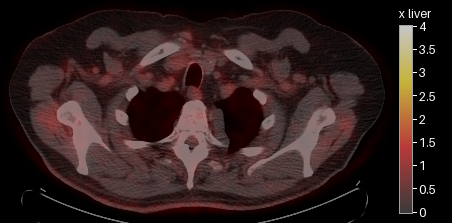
18F-FDG PET/CT, axial slice; PET fused with CT.
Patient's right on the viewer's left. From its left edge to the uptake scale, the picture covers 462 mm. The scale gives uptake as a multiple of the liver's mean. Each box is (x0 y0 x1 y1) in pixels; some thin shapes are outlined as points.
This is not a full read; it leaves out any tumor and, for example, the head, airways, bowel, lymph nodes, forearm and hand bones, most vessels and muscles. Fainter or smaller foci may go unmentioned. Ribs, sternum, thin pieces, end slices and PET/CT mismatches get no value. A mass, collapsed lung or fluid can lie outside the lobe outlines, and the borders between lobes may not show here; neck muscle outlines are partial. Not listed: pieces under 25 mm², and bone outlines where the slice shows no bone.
The slice passes through the thoracic inlet.
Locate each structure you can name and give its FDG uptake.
The left upper lobe is at (217 90 259 146). Right upper lobe (128 92 183 141): mean uptake 0.3 times the liver's. The left thyroid lobe is at (197 50 215 74). Right thyroid lobe: (189 50 196 57). Left deep back muscles, (196 159 224 185), mean uptake 0.2 times the liver's. Right deep back muscles (155 153 185 183): mean uptake 0.3 times the liver's. Left clavicle at (225 50 253 69). Right clavicle: (140 43 178 65). Left scapula outline 323,106 331,109 334,120 323,126 318,133 309,159 311,174 304,174 303,157 295,149 286,150 271,159 273,154 299,136 312,112: mean uptake 0.2 times the liver's. Right scapula, (57 101 103 173), mean uptake 0.4 times the liver's. The vertebrae (parts of four levels) are at (184 101 204 108) and (178 108 207 131) and outline 181,132 201,133 209,146 206,155 193,170 190,187 187,185 187,168 170,147 and (211 162 219 168), mean uptake 0.5 times the liver's. Right ribs: (126 87 137 100) and (116 110 127 124) and (159 128 177 141) and (125 141 150 148). The left ribs are at (253 90 265 103) and (261 115 273 129) and (207 130 219 143) and (241 148 261 156).